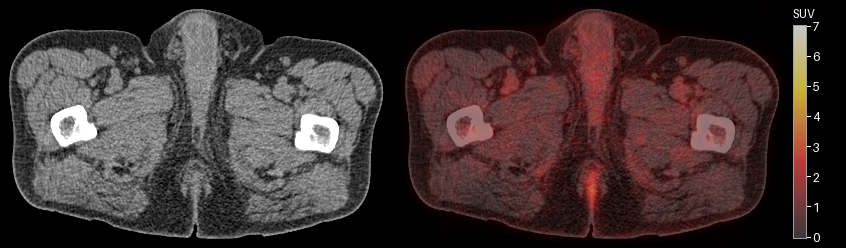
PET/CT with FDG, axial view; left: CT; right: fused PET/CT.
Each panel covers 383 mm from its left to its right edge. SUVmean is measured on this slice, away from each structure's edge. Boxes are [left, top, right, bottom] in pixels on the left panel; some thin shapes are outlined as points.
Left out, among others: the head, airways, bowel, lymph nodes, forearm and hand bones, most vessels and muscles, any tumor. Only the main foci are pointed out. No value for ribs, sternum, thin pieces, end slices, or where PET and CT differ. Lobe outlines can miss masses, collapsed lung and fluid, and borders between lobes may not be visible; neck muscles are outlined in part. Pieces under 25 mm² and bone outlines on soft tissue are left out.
Level of the upper thighs, below the pelvic bones.
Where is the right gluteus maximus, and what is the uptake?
At [39, 158, 145, 214]; mean SUV 0.6.
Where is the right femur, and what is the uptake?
At [51, 105, 96, 146]; mean SUV 1.0.
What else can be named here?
Left femur: [295, 113, 338, 152]; mean SUV 0.9
Left gluteus maximus: [250, 164, 345, 220]; mean SUV 0.6